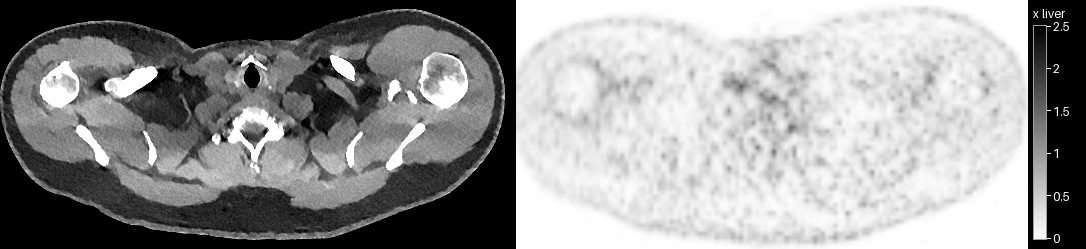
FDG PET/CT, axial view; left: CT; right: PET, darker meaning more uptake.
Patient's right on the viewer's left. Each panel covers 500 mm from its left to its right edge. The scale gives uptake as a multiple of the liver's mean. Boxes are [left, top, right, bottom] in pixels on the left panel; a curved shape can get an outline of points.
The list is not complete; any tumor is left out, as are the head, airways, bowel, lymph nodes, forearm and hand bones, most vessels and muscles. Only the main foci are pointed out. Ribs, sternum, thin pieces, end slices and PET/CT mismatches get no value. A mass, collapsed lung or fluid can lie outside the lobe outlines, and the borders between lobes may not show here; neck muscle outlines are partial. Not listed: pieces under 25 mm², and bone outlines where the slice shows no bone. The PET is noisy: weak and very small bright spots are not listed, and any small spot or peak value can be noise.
Lower neck.
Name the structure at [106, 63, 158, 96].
Right clavicle, mean uptake 0.3 times the liver's.
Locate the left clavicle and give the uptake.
At [328, 54, 354, 77]; mean uptake 0.3 times the liver's.
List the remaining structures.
Left scapula: [385, 77, 424, 106] and outline 419,123 423,124 424,129 404,147 400,165 389,171 385,169 391,155 410,130 and [347, 137, 361, 166]; mean uptake 0.5 times the liver's
Right humerus: [38, 58, 80, 109]; mean uptake 0.1 times the liver's
Right scapula: outline 77,126 86,127 91,132 100,148 106,153 109,166 104,166 96,160 95,150 78,134 and [146, 140, 154, 165]
Left humerus: [419, 52, 467, 108]; mean uptake 0.2 times the liver's
Left thyroid lobe: [272, 75, 277, 90]
Right thyroid lobe: [224, 72, 232, 86]
Vertebrae (parts of two levels): [235, 107, 274, 128] and outline 279,127 281,129 280,139 267,140 257,156 254,154 252,156 243,143 230,140 233,135 238,134 255,150 270,130 277,132 and [212, 129, 231, 146]; mean uptake 0.6 times the liver's
Right deep back muscles (part): [212, 145, 245, 178]; mean uptake 0.3 times the liver's
Left deep back muscles (part): [261, 142, 294, 180]; mean uptake 0.4 times the liver's